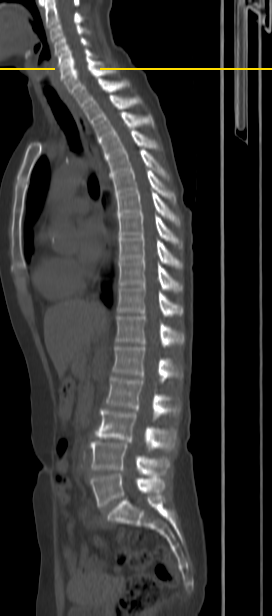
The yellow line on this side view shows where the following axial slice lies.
The line runs through the body of C6.
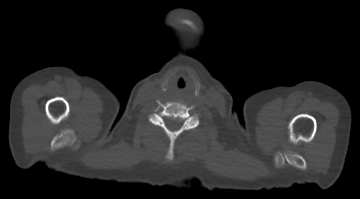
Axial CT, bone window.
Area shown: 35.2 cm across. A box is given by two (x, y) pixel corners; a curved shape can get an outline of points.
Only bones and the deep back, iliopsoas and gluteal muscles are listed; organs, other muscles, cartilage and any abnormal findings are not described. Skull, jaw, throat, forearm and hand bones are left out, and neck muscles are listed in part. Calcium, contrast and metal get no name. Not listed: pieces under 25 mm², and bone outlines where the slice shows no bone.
Labeled structures:
- C6 vertebra: (153, 101)-(193, 118) and (153, 121)-(166, 129) and (181, 125)-(196, 131)
- Part of C7: (165, 116)-(198, 158) and (149, 114)-(162, 121)
- Left clavicle: (274, 153)-(284, 165)
- Left humerus: (288, 113)-(316, 147)
- Right humerus: (45, 96)-(69, 124)
- Left scapula: (284, 147)-(306, 169)
- Right scapula: (51, 128)-(74, 149)
- Left deep back muscles (part): (177, 137)-(200, 159)
- Right deep back muscles (part): (143, 134)-(164, 155)